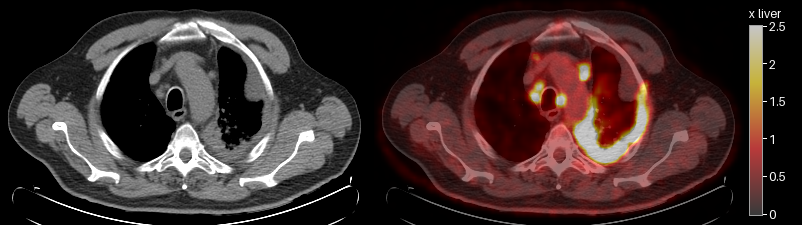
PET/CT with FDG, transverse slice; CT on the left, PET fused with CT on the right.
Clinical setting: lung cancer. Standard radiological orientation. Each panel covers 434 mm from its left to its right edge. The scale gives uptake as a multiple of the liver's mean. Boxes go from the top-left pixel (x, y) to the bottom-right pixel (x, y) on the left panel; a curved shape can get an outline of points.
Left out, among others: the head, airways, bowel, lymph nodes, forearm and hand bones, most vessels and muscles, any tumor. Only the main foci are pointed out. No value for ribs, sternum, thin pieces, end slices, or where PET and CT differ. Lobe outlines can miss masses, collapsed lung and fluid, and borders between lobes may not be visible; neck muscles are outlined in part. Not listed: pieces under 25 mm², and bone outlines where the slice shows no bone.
Thoracic level.
| Structure | Location | Uptake |
|---|---|---|
| right upper lobe | (102, 44) to (174, 160) | mean uptake 0.3 times the liver's |
| aorta | (176, 58) to (214, 119) | mean uptake 0.7 times the liver's |
| left deep back muscles | (189, 169) to (214, 190) | mean uptake 0.4 times the liver's |
| right deep back muscles | (151, 168) to (179, 188) | mean uptake 0.4 times the liver's |
| left scapula | outline (309, 130) (313, 134) (312, 140) (302, 141) (298, 145) (294, 155) (276, 172) (275, 184) (268, 185) (261, 180) (249, 180) (240, 184) (242, 177) (266, 175) (274, 170) (292, 154) (300, 133) | - |
| right scapula | outline (56, 122) (66, 125) (69, 142) (77, 152) (94, 167) (117, 173) (118, 180) (108, 175) (90, 180) (89, 165) (72, 150) (66, 134) (61, 129) (53, 127) | - |
| sternum | (162, 22) to (204, 40) | - |
| vertebrae (parts of two levels) | (173, 124) to (199, 148) and outline (177, 147) (180, 148) (178, 158) (184, 165) (192, 158) (194, 149) (197, 156) (207, 163) (213, 172) (209, 173) (198, 166) (188, 171) (180, 170) (174, 165) (159, 171) (158, 167) (174, 155) and (181, 170) to (186, 175) | mean uptake 0.8 times the liver's |
| right ribs | outline (129, 48) (113, 67) (102, 94) (97, 98) (98, 88) (106, 72) (115, 59) and (101, 132) to (121, 157) and outline (171, 144) (171, 154) (155, 168) (151, 170) (140, 169) (146, 163) (162, 155) | - |
| left ribs | outline (234, 39) (238, 40) (257, 60) (269, 83) (271, 94) (267, 91) (252, 59) (235, 45) (226, 42) and (248, 138) to (266, 161) and outline (200, 146) (211, 157) (230, 167) (232, 170) (230, 172) (216, 170) (201, 155) | - |
Increased uptake in the chest, left of the midline, next to a left rib covers (199, 90) to (274, 164) (peak above 2.5 times the liver's mean, the top of the scale). A focus of increased uptake lies in the chest, near the midline, next to the aorta, at (181, 95) to (190, 107); peak above 2.5 times the liver's mean, the top of the scale. There is a focus of increased uptake in the chest, left of the midline, next to the aorta (peak above 2.5 times the liver's mean, the top of the scale), at (204, 63) to (215, 80). Focal uptake in the chest, right of the midline, next to the right upper lobe, at (155, 81) to (169, 103): peak above 2.5 times the liver's mean, the top of the scale. There is a focus of increased uptake in the chest, left of the midline, next to a left rib (peak uptake 1.7 times the liver's mean), at (270, 84) to (272, 92).